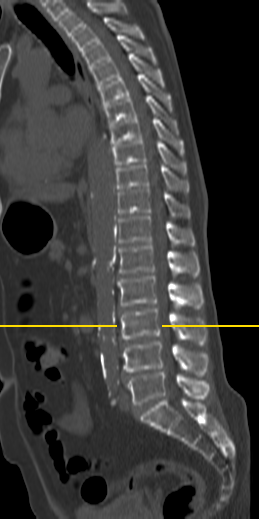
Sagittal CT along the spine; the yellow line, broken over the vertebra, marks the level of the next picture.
The slice is at L3.
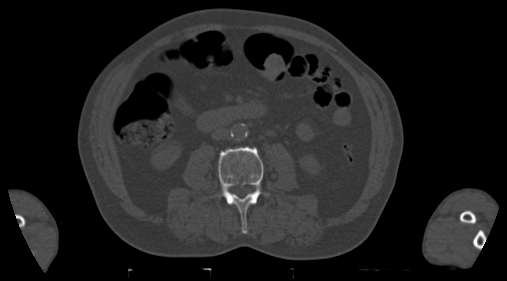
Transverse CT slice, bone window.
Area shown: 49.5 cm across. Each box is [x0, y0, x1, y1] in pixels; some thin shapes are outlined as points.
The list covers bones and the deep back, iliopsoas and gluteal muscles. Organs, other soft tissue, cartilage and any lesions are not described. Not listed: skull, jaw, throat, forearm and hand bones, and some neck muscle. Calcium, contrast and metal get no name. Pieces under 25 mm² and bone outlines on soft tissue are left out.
On this slice:
L3 vertebra: [217, 146, 263, 233]
Left deep back muscles: [251, 200, 314, 241]
Right deep back muscles: [172, 203, 237, 239]
Left psoas: [266, 145, 294, 190]
Right psoas: [183, 146, 213, 188]